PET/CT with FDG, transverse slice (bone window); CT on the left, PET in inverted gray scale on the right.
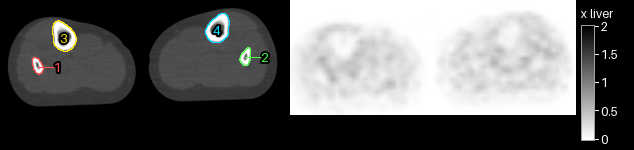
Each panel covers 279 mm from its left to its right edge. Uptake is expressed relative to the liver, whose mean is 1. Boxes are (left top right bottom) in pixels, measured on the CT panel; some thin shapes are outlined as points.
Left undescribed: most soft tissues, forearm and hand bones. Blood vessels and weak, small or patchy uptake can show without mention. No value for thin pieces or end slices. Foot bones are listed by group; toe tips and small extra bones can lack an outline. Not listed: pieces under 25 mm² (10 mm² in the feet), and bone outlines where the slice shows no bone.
Lower legs.
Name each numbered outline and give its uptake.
1: right fibula
2: left fibula
3: right tibia, mean uptake 0.2 times the liver's
4: left tibia, mean uptake 0.1 times the liver's